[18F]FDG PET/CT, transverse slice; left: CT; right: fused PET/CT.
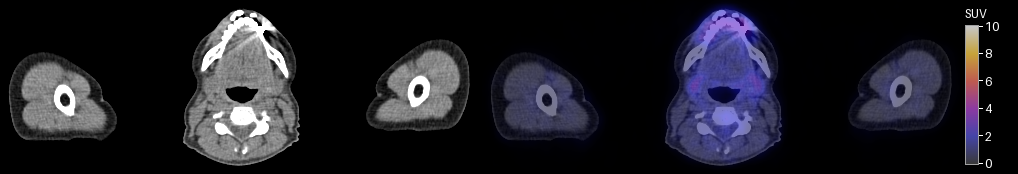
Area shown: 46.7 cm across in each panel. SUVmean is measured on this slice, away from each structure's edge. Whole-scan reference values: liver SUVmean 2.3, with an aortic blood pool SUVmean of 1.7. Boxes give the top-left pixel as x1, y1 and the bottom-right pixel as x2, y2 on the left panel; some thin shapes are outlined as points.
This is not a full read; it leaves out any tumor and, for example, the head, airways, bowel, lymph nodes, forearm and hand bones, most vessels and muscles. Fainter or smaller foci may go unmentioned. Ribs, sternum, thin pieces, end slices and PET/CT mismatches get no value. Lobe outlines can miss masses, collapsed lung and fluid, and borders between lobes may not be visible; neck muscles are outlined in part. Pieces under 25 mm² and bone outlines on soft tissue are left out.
Level of the middle cervical spine.
Structures:
- Left humerus: x1=408 y1=75 x2=429 y2=106; SUVmean 0.5
- Right humerus: x1=54 y1=84 x2=74 y2=115; SUVmean 0.5
- Cervical vertebrae (parts of two levels): x1=213 y1=107 x2=269 y2=135 and x1=216 y1=124 x2=221 y2=131 and x1=218 y1=125 x2=231 y2=134; SUVmean 1.9